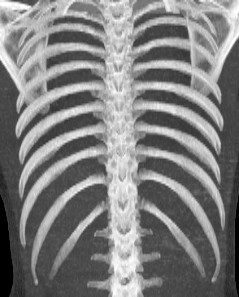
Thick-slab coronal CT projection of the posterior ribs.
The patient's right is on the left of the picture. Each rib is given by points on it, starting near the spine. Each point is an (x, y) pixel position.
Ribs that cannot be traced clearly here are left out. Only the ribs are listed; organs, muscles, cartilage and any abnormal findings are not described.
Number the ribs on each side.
Left 1st rib: (166, 10)
Right 2nd rib: (86, 1)
Right 3rd rib: (87, 16)
Left 3rd rib: (145, 10)
Right 4th rib: (89, 29) (68, 25)
Left 4th rib: (147, 23) (167, 19)
Right 5th rib: (90, 49) (69, 46) (48, 52)
Left 5th rib: (148, 46) (169, 41) (188, 45)
Right 6th rib: (90, 65) (69, 66) (48, 74)
Left 6th rib: (148, 65) (169, 64) (189, 69)
Right 7th rib: (89, 86) (68, 90) (49, 96)
Left 7th rib: (148, 84) (168, 86) (188, 93)
Right 8th rib: (90, 107) (69, 112) (49, 122)
Left 8th rib: (148, 105) (169, 108) (190, 116)
Right 9th rib: (91, 130) (70, 136) (50, 148)
Left 9th rib: (149, 129) (170, 132) (191, 144)
Right 10th rib: (92, 152) (71, 159) (51, 174)
Left 10th rib: (150, 152) (171, 156) (192, 168)
Right 11th rib: (93, 179) (72, 191) (52, 213)
Left 11th rib: (151, 175) (172, 184) (194, 205)
Right 12th rib: (94, 213) (74, 237) (54, 268)
Left 12th rib: (152, 208) (174, 229) (196, 257)